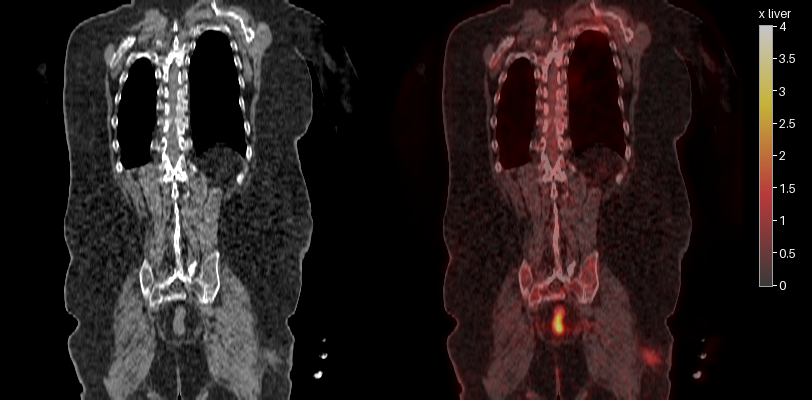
18F-FDG PET/CT, coronal slice; left: CT; right: fused PET/CT.
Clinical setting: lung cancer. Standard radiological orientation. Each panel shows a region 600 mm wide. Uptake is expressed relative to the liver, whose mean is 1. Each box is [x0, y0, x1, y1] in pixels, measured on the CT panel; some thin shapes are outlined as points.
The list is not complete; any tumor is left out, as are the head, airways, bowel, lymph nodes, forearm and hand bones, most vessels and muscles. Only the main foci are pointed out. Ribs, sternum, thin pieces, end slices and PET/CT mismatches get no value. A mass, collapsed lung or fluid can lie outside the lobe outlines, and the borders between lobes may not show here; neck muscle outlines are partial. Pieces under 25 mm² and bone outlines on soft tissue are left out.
The plane lies in the back part of the trunk.
Anatomy and uptake:
- Lower lobe of the left lung: [190, 31, 244, 152]; about 0.2 x liver
- Lower lobe of the right lung: [118, 59, 156, 165]; about 0.2 x liver
- Left paraspinal muscles: [180, 178, 217, 261] and [178, 19, 193, 43]; about 0.4 x liver
- Right paraspinal muscles: [125, 172, 174, 280] and [156, 25, 173, 55]; about 0.4 x liver
- Left gluteus maximus: [205, 269, 268, 396]; about 0.3 x liver
- Right gluteus maximus: [107, 272, 152, 399]; about 0.4 x liver
- Left iliac bone: [201, 253, 219, 302]; about 0.8 x liver
- Right iliac bone: [140, 259, 153, 293]; about 0.8 x liver
- Sacrum: [149, 266, 205, 305]; about 0.8 x liver
- Left scapula: outline 213,3 217,9 228,9 229,12 234,12 235,16 241,16 242,24 245,28 250,28 253,34 249,43 246,40 241,22 237,18 230,18 229,15 216,15
- Right scapula: outline 127,37 133,37 132,46 127,46 126,49 123,50 116,65 111,65 111,59 113,58 114,53 118,52 119,47 125,43
- Vertebrae (parts of 15 levels): [174, 22, 176, 30] and [190, 28, 194, 33] and [174, 37, 178, 46] and [157, 41, 160, 46] and [168, 44, 189, 58] and [157, 56, 171, 71] and [176, 56, 183, 65] and [163, 69, 167, 80] and [178, 72, 181, 83] and [164, 87, 167, 96] and [177, 91, 183, 102] and [165, 103, 169, 115] and [176, 103, 184, 121] and [163, 119, 169, 130] and [176, 122, 184, 136] and [160, 137, 166, 149] and [178, 137, 185, 149] and [160, 153, 186, 180] and [183, 172, 187, 180] and [160, 178, 164, 180] and [171, 181, 178, 199] and [174, 203, 178, 218] and [175, 219, 179, 233] and [174, 234, 178, 249] and [175, 250, 179, 261]
- Right ribs: [126, 53, 157, 65] and [155, 69, 161, 77] and [119, 75, 126, 83] and [157, 84, 162, 96] and [115, 94, 120, 102] and [111, 119, 117, 127] and [113, 141, 118, 149] and [150, 141, 156, 149] and [116, 162, 121, 171]
- Left ribs: [197, 25, 230, 33] and [190, 41, 195, 49] and [231, 41, 236, 49] and [185, 56, 189, 61] and [234, 56, 241, 68] and [183, 72, 186, 80] and [239, 78, 244, 86] and [183, 84, 186, 93] and [240, 97, 244, 108] and [184, 100, 186, 108] and [245, 122, 249, 133] and [187, 141, 190, 146] and [247, 147, 251, 158] and [191, 166, 195, 171] and [237, 172, 243, 183]
Further areas of uptake in the abdomen or pelvis: [175, 312, 182, 330]; up to 3.5 x liver.